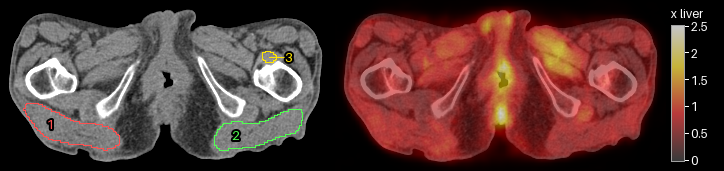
[18F]FDG PET/CT, axial slice; left: CT; right: fused PET/CT.
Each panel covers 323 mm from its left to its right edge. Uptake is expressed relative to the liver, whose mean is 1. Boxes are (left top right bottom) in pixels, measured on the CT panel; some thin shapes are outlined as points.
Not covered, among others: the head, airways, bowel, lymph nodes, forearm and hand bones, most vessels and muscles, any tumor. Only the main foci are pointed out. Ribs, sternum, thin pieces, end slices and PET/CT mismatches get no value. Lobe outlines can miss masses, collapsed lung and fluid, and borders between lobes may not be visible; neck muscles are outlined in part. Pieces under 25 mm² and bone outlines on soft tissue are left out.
Pelvis.
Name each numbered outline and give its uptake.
1: right gluteus maximus, mean uptake 0.8 times the liver's
2: left gluteus maximus, mean uptake 0.7 times the liver's
3: left iliopsoas
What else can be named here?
Left inferior pubic (ischiopubic) ramus and ischium: outline 197,57 204,60 225,91 244,100 241,114 228,116 220,108 200,70; mean uptake 0.6 times the liver's
Right inferior pubic (ischiopubic) ramus and ischium: outline 131,64 135,64 133,74 118,107 108,116 99,117 96,104 119,87; mean uptake 0.6 times the liver's
Left femur: (254 61 302 101); mean uptake 0.6 times the liver's
Right femur: (25 58 75 98); mean uptake 0.6 times the liver's
There is also increased uptake at (163 107 169 121) (peak over 2.5 x liver, where the scale ends), outside the named organs.